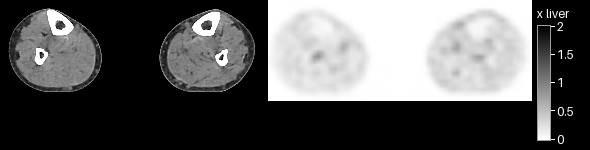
PET/CT with FDG, axial view; CT on the left, PET in inverted gray scale on the right.
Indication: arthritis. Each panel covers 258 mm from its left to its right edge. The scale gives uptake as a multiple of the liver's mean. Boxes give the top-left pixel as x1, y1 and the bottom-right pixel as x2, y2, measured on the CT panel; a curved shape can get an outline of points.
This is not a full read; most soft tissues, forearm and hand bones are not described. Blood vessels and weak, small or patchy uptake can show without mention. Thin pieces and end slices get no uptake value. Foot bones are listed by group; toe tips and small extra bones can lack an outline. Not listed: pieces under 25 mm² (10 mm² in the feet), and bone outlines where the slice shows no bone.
The slice passes through the lower legs.
Left fibula: x1=216 y1=48 x2=227 y2=65. The right fibula is at x1=35 y1=48 x2=48 y2=64. Left tibia, x1=193 y1=11 x2=221 y2=36, about 0.1 x liver. The right tibia is at x1=47 y1=8 x2=72 y2=35, about 0.1 x liver.